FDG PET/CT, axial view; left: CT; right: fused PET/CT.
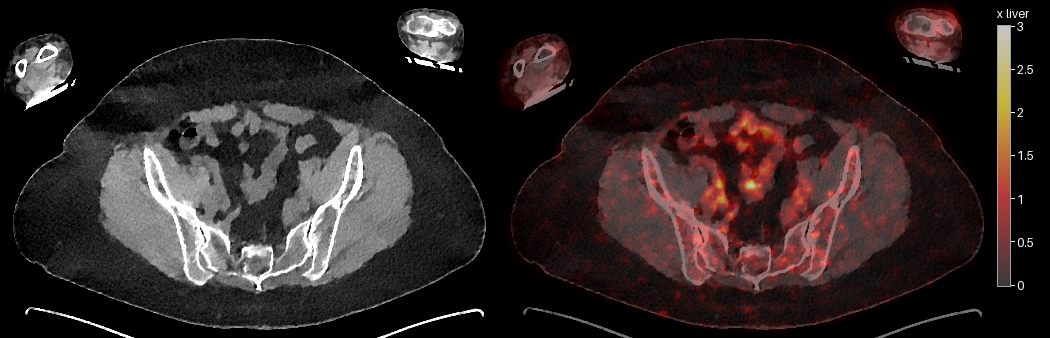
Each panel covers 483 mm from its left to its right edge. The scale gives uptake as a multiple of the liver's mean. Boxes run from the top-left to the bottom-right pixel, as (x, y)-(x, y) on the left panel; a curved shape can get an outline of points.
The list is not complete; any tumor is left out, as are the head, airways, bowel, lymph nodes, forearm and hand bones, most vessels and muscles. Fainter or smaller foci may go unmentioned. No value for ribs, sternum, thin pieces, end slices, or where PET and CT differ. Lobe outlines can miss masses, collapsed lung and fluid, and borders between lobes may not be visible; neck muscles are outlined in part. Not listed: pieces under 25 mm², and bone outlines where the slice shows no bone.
The slice passes through the pelvis.
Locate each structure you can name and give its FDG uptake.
| Structure | Location | Uptake |
|---|---|---|
| left iliac artery | (298, 183)-(307, 195) | - |
| right iliac artery | (208, 183)-(214, 192) | - |
| left iliac vein | (294, 196)-(308, 212) | - |
| right iliac vein | (203, 193)-(217, 209) | - |
| left deep back muscles | (268, 276)-(294, 287) | - |
| right deep back muscles | (221, 276)-(251, 289) | - |
| left gluteus maximus | outline (400, 216) (405, 216) (407, 226) (393, 241) (354, 269) (342, 275) (329, 275) (338, 257) | mean uptake 0.2 times the liver's |
| right gluteus maximus | outline (106, 222) (148, 240) (173, 260) (182, 271) (182, 278) (167, 273) (124, 243) (109, 230) | mean uptake 0.3 times the liver's |
| left gluteus medius | outline (383, 145) (393, 148) (404, 168) (408, 183) (404, 201) (396, 210) (361, 230) (347, 246) (335, 250) (341, 223) (374, 189) | mean uptake 0.2 times the liver's |
| right gluteus medius | (103, 157)-(180, 256) | mean uptake 0.2 times the liver's |
| left gluteus minimus | (349, 145)-(379, 206) | mean uptake 0.3 times the liver's |
| right gluteus minimus | outline (132, 153) (139, 154) (146, 186) (165, 213) (149, 204) (132, 184) (129, 172) (129, 156) | mean uptake 0.2 times the liver's |
| left iliopsoas | (300, 133)-(356, 201) | mean uptake 0.2 times the liver's |
| right iliopsoas | (149, 142)-(208, 204) | mean uptake 0.2 times the liver's |
| left ilium | outline (358, 144) (363, 162) (360, 188) (338, 218) (326, 269) (313, 280) (305, 275) (312, 267) (312, 248) (308, 243) (310, 222) (316, 210) (338, 192) (351, 149) | mean uptake 0.5 times the liver's |
| right ilium | outline (146, 147) (154, 153) (172, 194) (189, 205) (200, 221) (203, 236) (201, 263) (209, 275) (203, 284) (193, 283) (187, 278) (175, 221) (150, 191) (144, 165) | mean uptake 0.5 times the liver's |
| sacrum | (201, 224)-(311, 289) | mean uptake 0.5 times the liver's |